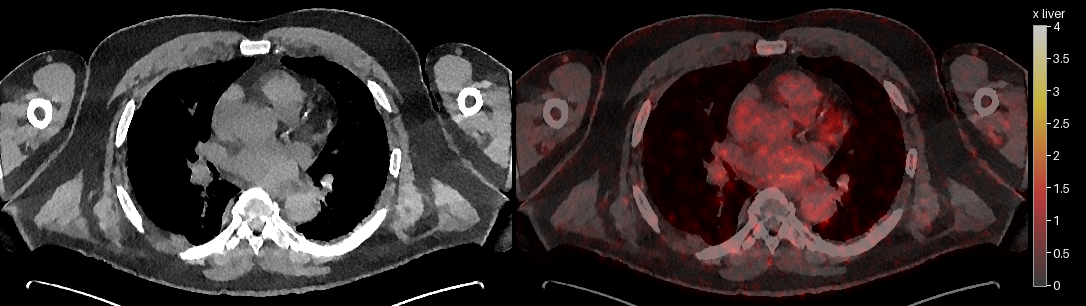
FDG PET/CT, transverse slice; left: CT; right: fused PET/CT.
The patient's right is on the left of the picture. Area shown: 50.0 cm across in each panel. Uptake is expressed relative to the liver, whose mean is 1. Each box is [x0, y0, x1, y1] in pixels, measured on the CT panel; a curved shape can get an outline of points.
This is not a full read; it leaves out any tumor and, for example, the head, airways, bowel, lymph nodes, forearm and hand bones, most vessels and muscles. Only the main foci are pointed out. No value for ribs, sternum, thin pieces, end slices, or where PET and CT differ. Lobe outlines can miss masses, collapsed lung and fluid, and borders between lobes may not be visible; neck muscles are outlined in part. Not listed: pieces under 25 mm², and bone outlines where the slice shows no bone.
The slice passes through the chest.
Left lower lobe [298, 173, 384, 241] and [313, 178, 320, 183]: mean uptake 0.2 times the liver's. Right lower lobe [127, 164, 238, 244]: mean uptake 0.2 times the liver's. Right middle lobe [150, 87, 221, 172]: mean uptake 0.2 times the liver's. The left upper lobe is at [282, 56, 389, 181], mean uptake 0.2 times the liver's. The right upper lobe is at outline 242,58 251,58 251,64 225,88 218,86 194,103 169,107 151,122 149,144 155,166 140,166 127,161 130,121 153,85 178,70, mean uptake 0.2 times the liver's. Left atrium, [232, 145, 305, 184], mean uptake 1.0 times the liver's. The right atrium is at [211, 86, 240, 136], mean uptake 0.9 times the liver's. The aorta is at [235, 105, 275, 140] and [285, 193, 318, 223], mean uptake 0.9 times the liver's. The junction of the right ventricular outflow tract and the main pulmonary artery is at [260, 73, 303, 118], mean uptake 0.8 times the liver's. Left deep back muscles [261, 243, 302, 269]: mean uptake 0.3 times the liver's. Right deep back muscles [217, 243, 251, 267]: mean uptake 0.4 times the liver's. Left humerus [459, 87, 483, 115]: mean uptake 0.3 times the liver's. The right humerus is at [26, 98, 51, 127], mean uptake 0.3 times the liver's. The sternum is at [239, 40, 271, 54]. Vertebrae (parts of two levels): outline 252,188 263,191 270,201 264,201 259,196 252,195 243,203 242,212 238,212 235,205 241,194 and [261, 217, 288, 247] and [226, 222, 251, 249] and [249, 237, 262, 253]. Right ribs at [117, 99, 134, 145] and outline 117,186 122,186 134,206 140,219 142,232 138,230 123,209 118,198 and outline 233,216 238,218 239,223 222,250 197,258 183,258 180,255 218,236 230,224. Left ribs: [368, 80, 390, 112] and [389, 148, 400, 175] and outline 380,210 385,210 385,215 376,229 353,249 340,255 318,255 293,249 274,221 278,215 309,243 330,247 353,236.